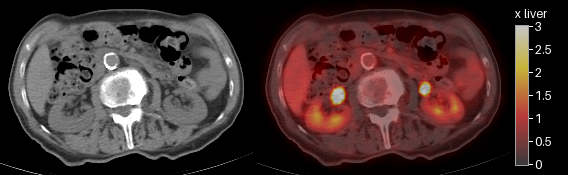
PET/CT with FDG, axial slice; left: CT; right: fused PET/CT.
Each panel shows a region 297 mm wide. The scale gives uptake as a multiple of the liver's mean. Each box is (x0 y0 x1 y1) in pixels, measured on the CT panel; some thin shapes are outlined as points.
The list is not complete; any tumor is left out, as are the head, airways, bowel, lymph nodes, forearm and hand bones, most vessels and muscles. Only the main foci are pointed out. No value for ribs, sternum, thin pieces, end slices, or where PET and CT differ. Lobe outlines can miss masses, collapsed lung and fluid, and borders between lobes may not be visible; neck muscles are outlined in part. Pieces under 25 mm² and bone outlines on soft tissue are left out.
Abdominal level.
On this slice:
- Left kidney: (163 91 207 122); mean uptake 1.2 times the liver's
- Right kidney: (49 97 89 131); mean uptake 1.4 times the liver's
- Liver: (26 46 53 114); here 1.0 times the whole liver's mean
- Aorta: (104 52 118 68)
- Inferior vena cava: (96 64 103 76)
- Left deep back muscles: (134 120 185 148); mean uptake 0.3 times the liver's
- Right deep back muscles: (68 126 124 153); mean uptake 0.3 times the liver's
- Left psoas: (151 83 159 109)
- Right psoas: (91 92 102 118)
- Vertebra: (102 75 143 107) and outline 137,110 140,110 141,113 139,110 137,111 137,119 130,125 133,146 130,148 127,145 123,126 116,122 113,116 125,118
- Right ribs: (20 63 24 73) and (22 90 26 104)
- Left ribs: (227 59 231 65) and (230 82 233 93)
Increased uptake in or close to the left kidney lies at (162 83 173 94); peak above 3 times the liver's mean, the top of the scale. On PET there is increased uptake at (74 88 87 103), in or next to the right kidney (peak above 3 times the liver's mean, the top of the scale).